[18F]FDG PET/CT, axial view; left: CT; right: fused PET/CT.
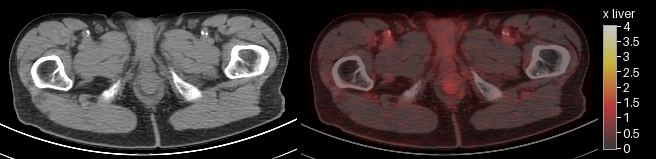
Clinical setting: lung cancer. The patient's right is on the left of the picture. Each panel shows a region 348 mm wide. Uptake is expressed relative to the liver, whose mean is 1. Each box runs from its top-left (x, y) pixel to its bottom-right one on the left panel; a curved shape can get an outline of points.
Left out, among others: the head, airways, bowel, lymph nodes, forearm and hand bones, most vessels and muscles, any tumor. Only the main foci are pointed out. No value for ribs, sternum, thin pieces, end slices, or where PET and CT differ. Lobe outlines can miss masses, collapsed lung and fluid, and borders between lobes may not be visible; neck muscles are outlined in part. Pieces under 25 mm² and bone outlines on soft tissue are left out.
Pelvic level.
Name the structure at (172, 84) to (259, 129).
Left gluteus maximus, about 0.2 x liver.
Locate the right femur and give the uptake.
At (31, 55) to (71, 89); about 0.2 x liver.
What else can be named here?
Right gluteus maximus: (34, 94) to (134, 131); about 0.2 x liver
Left ischiopubic ramus and ischium: (171, 71) to (200, 100)
Right ischiopubic ramus and ischium: (103, 83) to (118, 99)
Left femur: (225, 45) to (269, 77); about 0.1 x liver